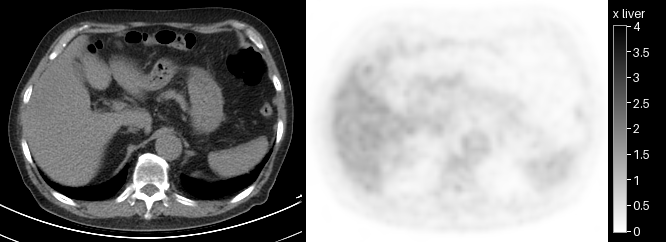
PET/CT with FDG, axial slice; left: CT; right: PET, darker meaning more uptake.
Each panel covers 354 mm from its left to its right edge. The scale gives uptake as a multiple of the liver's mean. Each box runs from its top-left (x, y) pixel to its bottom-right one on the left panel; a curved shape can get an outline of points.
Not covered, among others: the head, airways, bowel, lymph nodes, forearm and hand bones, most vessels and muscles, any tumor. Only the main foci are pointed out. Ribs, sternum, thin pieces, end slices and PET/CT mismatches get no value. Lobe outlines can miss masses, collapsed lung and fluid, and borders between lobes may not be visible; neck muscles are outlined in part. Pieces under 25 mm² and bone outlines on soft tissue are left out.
Lower chest and upper abdomen.
On this slice:
Right adrenal gland: (124, 128) to (137, 133)
Gallbladder: (74, 64) to (86, 81)
Liver: (26, 36) to (151, 183) and (83, 54) to (146, 95); mean uptake on this slice 1.0 times the whole liver's mean
Left lower lobe: outline (270, 152) (251, 183) (225, 195) (210, 199) (199, 197) (189, 192) (181, 181) (181, 178) (187, 178) (203, 184) (215, 184) (234, 180) (250, 174)
Right lower lobe: outline (125, 168) (127, 170) (124, 181) (118, 190) (102, 199) (75, 199) (47, 182) (61, 188) (96, 187) (115, 178)
Pancreas: (158, 89) to (186, 106)
Spleen: (208, 136) to (268, 177); mean uptake 0.6 times the liver's
Stomach: (188, 66) to (223, 132) and (143, 57) to (178, 90); mean uptake 0.4 times the liver's
Aorta: (155, 134) to (182, 159); mean uptake 0.8 times the liver's
Inferior vena cava: (124, 119) to (145, 128)
Portal and splenic vein: (111, 101) to (127, 110)
Left deep back muscles: (153, 203) to (204, 217); mean uptake 0.3 times the liver's
Right deep back muscles: (97, 202) to (143, 215); mean uptake 0.3 times the liver's
Vertebra: (128, 154) to (167, 210); mean uptake 0.7 times the liver's
Right ribs: (24, 86) to (31, 102) and (22, 141) to (31, 162) and (116, 185) to (133, 201) and (52, 192) to (75, 205)
Left ribs: (273, 76) to (280, 90) and (277, 121) to (282, 142) and (231, 187) to (253, 202) and (175, 195) to (194, 205)